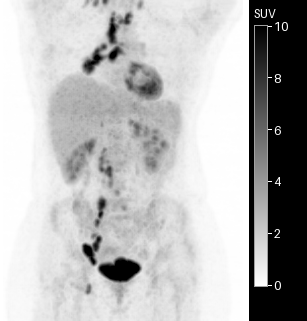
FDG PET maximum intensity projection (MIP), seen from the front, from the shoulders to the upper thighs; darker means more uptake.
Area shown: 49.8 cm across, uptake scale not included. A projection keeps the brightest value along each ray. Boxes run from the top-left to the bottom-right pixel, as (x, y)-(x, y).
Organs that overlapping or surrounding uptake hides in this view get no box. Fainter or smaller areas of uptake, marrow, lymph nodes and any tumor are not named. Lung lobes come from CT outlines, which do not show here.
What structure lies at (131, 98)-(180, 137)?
Spleen, projected value about SUV 2.8.
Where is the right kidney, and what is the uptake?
At (60, 131)-(101, 185); peak SUV 6.7 in this picture.
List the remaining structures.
Left kidney: (127, 116)-(173, 176); peak SUV 6.2 in this picture
Heart: (97, 50)-(162, 102); peak over SUV 10, where the scale ends
Urinary bladder: (96, 256)-(142, 288); peak over SUV 10, where the scale ends
Liver: (48, 73)-(146, 165); projected value about SUV 2.9
An area of increased uptake lies in the chest, right of the midline, covering (81, 11)-(133, 75); peak over SUV 10, where the scale ends. A focus of increased uptake lies in the lower neck, right of the midline, at (101, 0)-(109, 6); peak SUV 7.2 in this picture. Focal uptake in the lower neck, right of the midline, at (92, 0)-(99, 6): peak SUV 5.6 in this picture. Focal uptake in the lower neck or upper chest, left of the midline, at (137, 0)-(143, 9): peak SUV 4.9 in this picture.
Further areas of uptake project over the abdomen or pelvis at (98, 148)-(114, 188), (93, 196)-(107, 228), (81, 242)-(96, 258), (91, 232)-(103, 252) and (84, 283)-(91, 294); brightest of these: peak over SUV 10, where the scale ends.